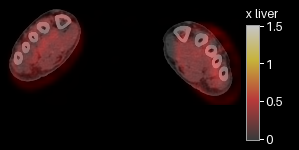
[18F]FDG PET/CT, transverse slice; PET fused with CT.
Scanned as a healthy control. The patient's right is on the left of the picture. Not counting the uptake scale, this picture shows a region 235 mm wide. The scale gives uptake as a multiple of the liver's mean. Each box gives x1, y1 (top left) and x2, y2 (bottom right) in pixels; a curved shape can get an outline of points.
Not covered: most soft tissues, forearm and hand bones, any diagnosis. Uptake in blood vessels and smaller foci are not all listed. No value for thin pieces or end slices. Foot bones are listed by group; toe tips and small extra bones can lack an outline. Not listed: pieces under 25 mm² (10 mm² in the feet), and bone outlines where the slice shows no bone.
The slice passes through the ankles or feet.
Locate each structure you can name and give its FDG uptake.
Left metatarsal bones outline 198,33 205,34 208,42 216,47 221,56 221,63 227,69 227,78 224,81 213,67 204,47 194,43 193,37 and x1=174 y1=26 x2=190 y2=42: mean uptake 0.2 times the liver's. The right metatarsal bones are at outline 42,21 48,23 48,31 38,34 37,40 31,42 28,51 23,54 21,62 16,64 14,54 21,50 22,44 29,39 28,35 35,31 37,24 and x1=55 y1=14 x2=70 y2=29, mean uptake 0.2 times the liver's.